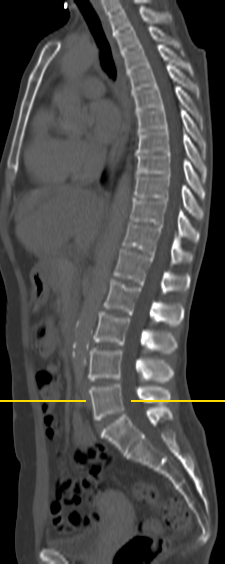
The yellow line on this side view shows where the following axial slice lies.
The slice is at L5.
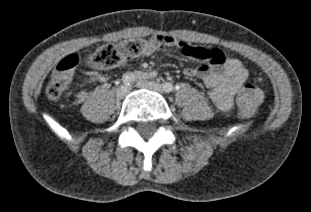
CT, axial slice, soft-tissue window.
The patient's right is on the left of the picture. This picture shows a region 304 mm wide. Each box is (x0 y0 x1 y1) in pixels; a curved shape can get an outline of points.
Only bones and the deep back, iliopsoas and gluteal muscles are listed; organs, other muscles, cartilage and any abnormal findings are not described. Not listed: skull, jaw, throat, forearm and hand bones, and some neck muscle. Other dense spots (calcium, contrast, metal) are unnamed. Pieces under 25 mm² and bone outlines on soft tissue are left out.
| Structure | Location |
|---|---|
| L5 vertebra | (107 90 169 129) and outline 159,130 163,130 171,143 162,143 151,153 151,165 144,166 146,155 140,149 131,145 122,146 130,132 148,144 |
| left ilium | (226 126 240 135) |
| right ilium | (42 113 72 140) |
| left deep back muscles | (155 139 211 182) |
| right deep back muscles | (82 139 140 182) |
| left psoas | (175 86 209 118) |
| right psoas | (81 87 115 122) |